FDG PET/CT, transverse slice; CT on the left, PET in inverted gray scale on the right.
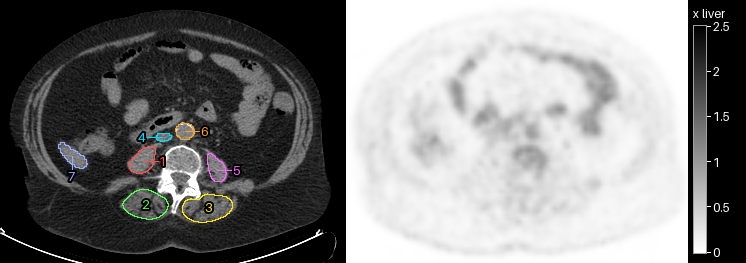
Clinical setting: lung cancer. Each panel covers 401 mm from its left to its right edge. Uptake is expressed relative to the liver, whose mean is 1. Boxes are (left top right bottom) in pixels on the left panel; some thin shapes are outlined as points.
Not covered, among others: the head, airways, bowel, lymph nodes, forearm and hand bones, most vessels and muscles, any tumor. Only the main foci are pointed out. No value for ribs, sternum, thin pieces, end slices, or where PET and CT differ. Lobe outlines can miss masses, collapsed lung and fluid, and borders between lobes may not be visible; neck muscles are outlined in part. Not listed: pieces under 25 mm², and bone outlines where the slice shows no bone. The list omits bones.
Abdominal level.
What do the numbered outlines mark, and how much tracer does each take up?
1: right psoas, mean uptake 0.3 times the liver's
2: right deep back muscles, mean uptake 0.3 times the liver's
3: left deep back muscles, mean uptake 0.3 times the liver's
4: inferior vena cava
5: left psoas, mean uptake 0.3 times the liver's
6: aorta, mean uptake 0.9 times the liver's
7: liver